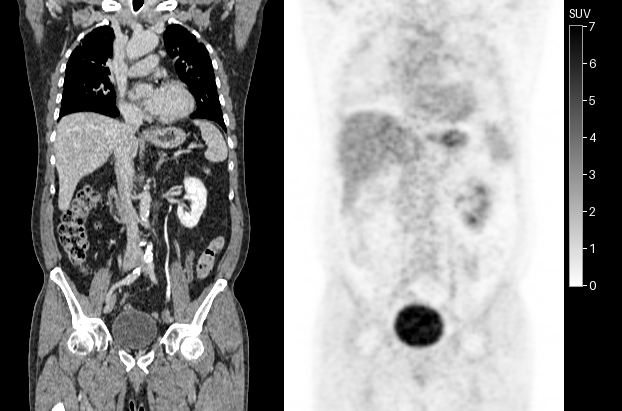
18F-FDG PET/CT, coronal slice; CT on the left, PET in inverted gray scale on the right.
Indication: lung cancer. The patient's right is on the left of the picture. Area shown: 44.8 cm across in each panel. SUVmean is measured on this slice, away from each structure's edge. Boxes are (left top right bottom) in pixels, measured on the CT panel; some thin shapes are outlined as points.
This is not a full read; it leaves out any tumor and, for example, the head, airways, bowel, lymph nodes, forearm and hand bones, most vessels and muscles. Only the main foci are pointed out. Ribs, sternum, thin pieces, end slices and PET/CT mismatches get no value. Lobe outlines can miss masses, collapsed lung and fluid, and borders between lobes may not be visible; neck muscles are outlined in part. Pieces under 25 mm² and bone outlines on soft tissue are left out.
The plane lies in the middle of the trunk.
On this slice:
Left adrenal gland: (155 154 167 170)
Urinary bladder: (112 312 156 346); peak over SUV 7, where the scale ends
Left kidney: (177 176 206 228); SUVmean about 2.7
Liver: (54 113 121 209) and (128 137 137 159); SUVmean about 2.6
Left lower lobe: outline 218,111 221,113 225,130 217,121 213,121 212,119 206,119 205,117 196,117 195,119 192,119 190,117 191,114 193,114 194,116 206,116 207,118 210,118
Right lower lobe: (59 103 118 117); SUVmean about 0.6
Right middle lobe: (59 77 115 113); SUVmean about 0.9
Left upper lobe: (164 24 220 117); SUVmean about 0.9
Right upper lobe: (64 26 113 80); SUVmean about 0.8
Spleen: (193 120 226 160); SUVmean about 1.9
Stomach: (146 128 184 147); SUVmean about 3.2; within 1 cm of its outline or inside it: peak SUV 4.9 in this picture
Left thyroid lobe: (139 0 154 14)
Right thyroid lobe: (126 0 131 10)
Myocardium: outline 171,79 176,79 185,84 194,98 194,106 191,112 182,119 163,123 162,121 157,121 155,116 172,116 182,111 185,106 185,98 178,89 175,87 163,87 163,84; SUVmean about 1.9
Left atrium: (131 86 162 112); SUVmean about 2.2
Right atrium: (119 94 141 119); SUVmean about 1.6
Left ventricle: (155 88 184 115); SUVmean about 2.1
Aorta: (126 32 157 59) and (139 184 151 228) and (145 244 151 258); SUVmean about 1.9
Left common iliac artery: (149 259 156 282)
Left iliac artery: (169 317 172 320)
Right iliac artery: outline 141,265 143,267 137,277 127,284 124,282 116,286 105,301 105,295 110,287 125,278 134,268; SUVmean about 1.4
Left iliac vein: (162 310 170 322) and (144 266 148 275)
Right iliac vein: (103 295 115 312); SUVmean about 1.0
Right common iliac vein: (122 259 135 269)
Inferior vena cava: (114 116 141 252); SUVmean about 1.9
Portal and splenic vein: (173 143 198 155)
Pulmonary artery: (128 54 157 76); SUVmean about 2.0
Left gluteus medius: (215 297 236 333); SUVmean about 0.7
Right gluteus medius: (39 293 55 339); SUVmean about 0.7
Left gluteus minimus: (207 297 223 339); SUVmean about 0.8
Right gluteus minimus: (54 285 67 326); SUVmean about 0.7
Left iliopsoas: (171 263 212 322) and (196 349 212 374); SUVmean about 0.7
Right iliopsoas: (68 268 108 316) and (63 357 78 372); SUVmean about 0.8
Left hip bone around the acetabulum: outline 219,278 226,282 222,290 219,290 212,298 209,309 201,323 200,331 185,335 178,343 178,348 172,354 166,352 166,349 160,344 166,330 173,323 190,325 199,306 211,294 213,285; SUVmean about 1.3
Left pubic bone: (138 351 153 372); SUVmean about 1.4
Right ilium and acetabulum: outline 56,266 60,268 67,286 74,295 83,314 86,317 96,317 104,323 111,340 106,348 98,350 94,339 92,342 86,333 72,326 72,313 68,307 66,297 61,287 50,277 51,270; SUVmean about 1.2
Right pubic bone: (119 351 133 371); SUVmean about 1.4
Left clavicle: (157 0 176 10); SUVmean about 0.7
Right clavicle: (102 0 119 10); SUVmean about 0.6
Left femur: (180 336 203 359); SUVmean about 0.6
Right femur: (67 330 93 354) and (52 402 63 410); SUVmean about 0.7
Right ribs: (96 21 107 25) and (77 34 83 40) and (66 51 69 57) and (60 64 65 72) and (58 79 62 85) and (56 94 60 102) and (54 109 58 119) and (51 133 55 140) and (51 156 53 162) and (50 184 53 192)
Left ribs: (168 19 179 23) and (192 30 198 37) and (206 45 211 52) and (212 60 217 68) and (215 77 219 87) and (219 96 223 106) and (223 114 228 125) and (227 137 231 147) and (229 161 231 168) and (229 191 233 198)
On PET there is increased uptake at (110 304 157 346), in or next to the urinary bladder (peak over SUV 7, where the scale ends). On PET there is increased uptake at (186 218 190 222), in or next to the left kidney (peak SUV 4.7 in this picture).